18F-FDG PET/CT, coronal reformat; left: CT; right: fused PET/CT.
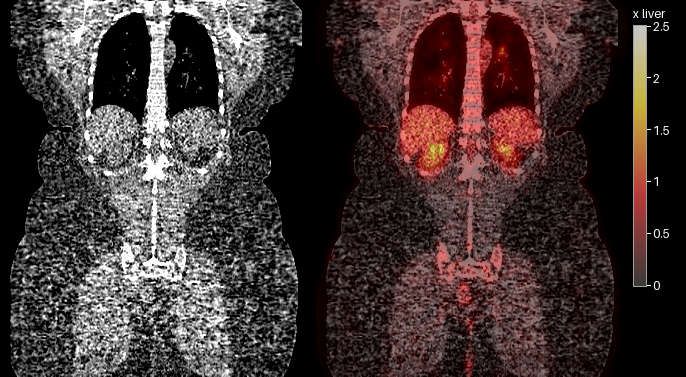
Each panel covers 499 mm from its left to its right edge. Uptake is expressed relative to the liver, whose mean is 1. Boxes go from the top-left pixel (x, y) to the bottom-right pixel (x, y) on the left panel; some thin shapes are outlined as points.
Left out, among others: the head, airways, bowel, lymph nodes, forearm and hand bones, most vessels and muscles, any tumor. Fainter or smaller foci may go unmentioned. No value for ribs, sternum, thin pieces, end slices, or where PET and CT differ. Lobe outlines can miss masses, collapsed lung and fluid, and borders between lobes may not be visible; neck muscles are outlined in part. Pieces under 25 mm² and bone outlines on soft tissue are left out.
The plane lies in the back part of the trunk.
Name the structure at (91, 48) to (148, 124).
Right lower lobe, mean uptake 0.4 times the liver's.
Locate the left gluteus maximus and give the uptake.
At (177, 254) to (229, 376); mean uptake 0.2 times the liver's.
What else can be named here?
Left ribs: (174, 6) to (199, 17) and (205, 25) to (210, 28) and (212, 37) to (217, 43) and (214, 48) to (218, 55) and (216, 62) to (220, 68) and (218, 75) to (222, 81) and (218, 89) to (221, 97) and (219, 106) to (223, 113) and (221, 129) to (224, 135) and (166, 141) to (170, 146) and (216, 151) to (220, 157) and (197, 169) to (206, 174)
Left upper lobe: (169, 15) to (212, 53); mean uptake 0.3 times the liver's
Left lower lobe: (168, 45) to (218, 116); mean uptake 0.4 times the liver's
Liver: (88, 106) to (137, 154); mean uptake on this slice 1.0 times the whole liver's mean
Right kidney: (105, 144) to (129, 166)
Right ilium: (122, 244) to (132, 270); mean uptake 0.7 times the liver's
Left scapula: outline (218, 0) (226, 0) (225, 6) (228, 12) (229, 25) (240, 37) (237, 49) (227, 25) (227, 12) (220, 3) (216, 2)
Right gluteus maximus: (76, 251) to (129, 376); mean uptake 0.2 times the liver's
Sacrum: outline (153, 248) (153, 256) (156, 260) (161, 263) (166, 261) (173, 264) (173, 270) (176, 275) (180, 274) (179, 279) (171, 281) (170, 278) (165, 276) (138, 276) (131, 281) (127, 278) (132, 273) (133, 264) (138, 264) (141, 271) (148, 267) (143, 263) (153, 256); mean uptake 0.6 times the liver's
Left kidney: (180, 142) to (195, 157)
Spleen: (173, 109) to (218, 149); mean uptake 0.9 times the liver's
Right scapula: outline (83, 0) (95, 0) (96, 2) (88, 6) (84, 13) (82, 33) (78, 43) (76, 43) (73, 32) (79, 27) (83, 20) (85, 6)
Left deep back muscles: (157, 167) to (196, 260); mean uptake 0.2 times the liver's
Aorta: (164, 40) to (174, 69)
Right ribs: (132, 7) to (141, 11) and (113, 13) to (123, 20) and (146, 21) to (149, 24) and (99, 31) to (105, 36) and (94, 43) to (96, 46) and (92, 53) to (95, 59) and (90, 65) to (93, 71) and (88, 78) to (92, 84) and (89, 92) to (92, 100) and (86, 109) to (89, 116) and (84, 131) to (87, 138) and (143, 139) to (144, 144) and (88, 154) to (92, 162) and (104, 170) to (111, 174)
Right deep back muscles: (113, 177) to (151, 260); mean uptake 0.2 times the liver's
Vertebrae (parts of 17 levels): (136, 0) to (153, 8) and (160, 0) to (168, 8) and (145, 7) to (152, 15) and (162, 9) to (171, 15) and (151, 22) to (165, 33) and (151, 35) to (164, 44) and (151, 45) to (163, 56) and (151, 57) to (162, 66) and (149, 67) to (163, 78) and (147, 81) to (164, 91) and (147, 94) to (165, 105) and (146, 107) to (164, 119) and (146, 122) to (164, 132) and (146, 138) to (150, 147) and (160, 139) to (164, 149) and (140, 154) to (171, 179) and (143, 173) to (146, 179) and (163, 175) to (166, 179) and (152, 182) to (156, 193) and (153, 201) to (156, 215) and (151, 217) to (154, 231) and (152, 235) to (154, 243); mean uptake 0.8 times the liver's
Right upper lobe: (97, 13) to (148, 58); mean uptake 0.3 times the liver's
Left ilium: (174, 244) to (184, 269); mean uptake 0.6 times the liver's